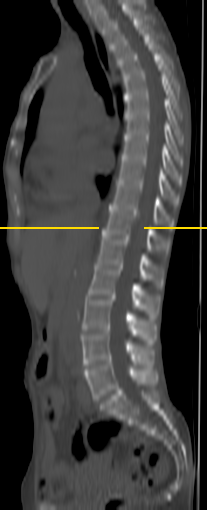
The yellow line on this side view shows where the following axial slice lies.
The line crosses the T12 vertebral body.
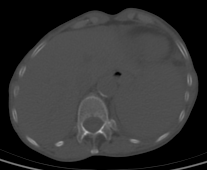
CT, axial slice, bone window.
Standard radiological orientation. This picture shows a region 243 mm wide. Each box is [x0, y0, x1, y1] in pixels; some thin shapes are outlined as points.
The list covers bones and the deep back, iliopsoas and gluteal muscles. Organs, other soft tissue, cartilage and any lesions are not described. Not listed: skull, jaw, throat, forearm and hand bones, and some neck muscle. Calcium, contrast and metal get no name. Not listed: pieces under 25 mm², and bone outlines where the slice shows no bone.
The part of T11 is at [91, 148, 97, 153]. T12 vertebra: [77, 96, 111, 142]. The left 6th rib is at [176, 41, 187, 58]. The left 7th rib is at [187, 72, 191, 85]. Left 8th rib: [185, 90, 189, 100]. Left 9th rib at [179, 108, 185, 120]. The left 10th rib is at [157, 129, 172, 141]. Left 11th rib: [129, 139, 141, 142]. Left 12th rib: [109, 121, 118, 130]. Right 6th rib: [32, 42, 44, 56]. Right 7th rib at [19, 66, 24, 76]. Right 8th rib at [14, 86, 18, 96]. The right 9th rib is at [12, 109, 16, 121]. Right 10th rib: [26, 136, 39, 146]. Right 11th rib: [56, 141, 63, 145]. The left deep back muscles are at [100, 138, 131, 154]. The right deep back muscles are at [55, 141, 89, 157].